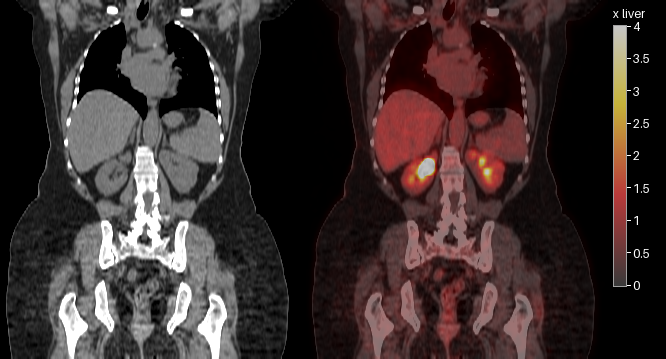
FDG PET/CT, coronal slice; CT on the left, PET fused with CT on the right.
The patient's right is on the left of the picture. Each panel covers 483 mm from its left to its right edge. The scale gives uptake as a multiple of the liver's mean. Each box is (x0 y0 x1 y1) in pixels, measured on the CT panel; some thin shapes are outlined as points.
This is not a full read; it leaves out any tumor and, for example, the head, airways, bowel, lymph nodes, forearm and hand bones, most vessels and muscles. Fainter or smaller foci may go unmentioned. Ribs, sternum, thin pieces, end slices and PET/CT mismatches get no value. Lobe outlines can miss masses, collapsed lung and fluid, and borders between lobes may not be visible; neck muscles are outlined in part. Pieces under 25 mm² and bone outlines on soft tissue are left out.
The plane lies in the middle of the trunk.
Left adrenal gland at (162 134 165 146). Right adrenal gland: (126 128 135 143). Left kidney (160 150 198 193): mean uptake 1.4 times the liver's. The right kidney is at (95 159 126 193) and (124 150 131 164), mean uptake 1.4 times the liver's. The liver is at (69 91 137 174), here 1.0 times the whole liver's mean. Left lower lobe, (160 84 217 115), mean uptake 0.2 times the liver's. Right lower lobe, outline 80,78 112,78 113,81 124,81 127,78 130,81 131,90 145,97 146,111 144,118 131,102 128,102 123,96 119,96 118,93 113,93 112,90 105,90 104,86 95,86 94,90 86,90 78,99, mean uptake 0.5 times the liver's. Right middle lobe (80 62 124 80): mean uptake 0.3 times the liver's. Left upper lobe, (166 22 213 86), mean uptake 0.3 times the liver's. Right upper lobe, (84 22 125 65), mean uptake 0.3 times the liver's. Spleen (170 112 220 161): mean uptake 0.7 times the liver's. Stomach, (164 112 182 127), mean uptake 0.8 times the liver's. Right thyroid lobe at (136 0 139 8). The left atrium is at (132 66 166 93), mean uptake 0.7 times the liver's. The aorta is at (143 109 159 146) and (137 31 162 46), mean uptake 0.7 times the liver's. Pulmonary artery, (131 50 164 65), mean uptake 0.7 times the liver's. Left gluteus maximus: (227 281 232 299). The right gluteus maximus is at (51 265 68 296), mean uptake 0.3 times the liver's. Left gluteus medius (187 225 228 292): mean uptake 0.2 times the liver's. The right gluteus medius is at (74 222 101 271), mean uptake 0.3 times the liver's. The left psoas is at (160 172 170 205). The right psoas is at (121 178 132 202), mean uptake 0.3 times the liver's. Left hip bone (167 284 191 333): mean uptake 0.5 times the liver's. The left ilium is at (172 222 188 271), mean uptake 0.5 times the liver's. Right hip bone (95 281 113 330): mean uptake 0.5 times the liver's. Right ilium (99 222 113 267): mean uptake 0.5 times the liver's. Sacrum, (112 234 173 267), mean uptake 0.6 times the liver's. The left clavicle is at (182 9 191 15). Right clavicle: (107 6 116 15). Left femur, (199 293 225 358), mean uptake 0.4 times the liver's. Right femur (60 293 86 358): mean uptake 0.4 times the liver's. Vertebrae (parts of six levels) (138 147 147 152) and (134 153 156 171) and (135 175 157 193) and (135 194 143 214) and (154 194 159 202) and (135 206 161 230) and (164 215 168 218) and (131 222 134 227) and (148 222 159 236) and (132 228 141 236): mean uptake 0.7 times the liver's. Right ribs: (110 22 118 27) and (95 34 98 40) and (84 50 87 55) and (79 66 83 71) and (75 78 78 83) and (75 87 77 93) and (73 100 76 108) and (67 119 69 124) and (65 137 66 146) and (67 159 71 168) and (78 178 79 183). Left ribs: (175 22 182 27) and (194 34 198 40) and (206 50 209 55) and (210 62 213 71) and (214 75 217 83) and (215 87 218 93) and (217 100 220 108) and (218 116 220 124) and (220 134 223 143) and (219 156 222 161).
Increased uptake in or close to the left kidney lies at (172 156 179 168) and (177 169 185 180); highest among them: peak above 4 times the liver's mean, the top of the scale. On PET there is increased uptake at (103 175 107 180) and (109 159 129 180), in or next to the right kidney (highest among them: peak above 4 times the liver's mean, the top of the scale).